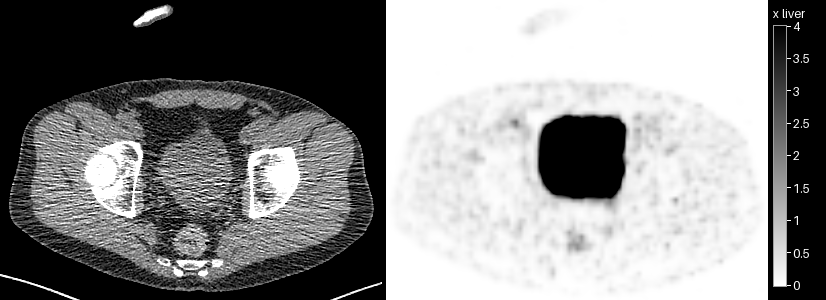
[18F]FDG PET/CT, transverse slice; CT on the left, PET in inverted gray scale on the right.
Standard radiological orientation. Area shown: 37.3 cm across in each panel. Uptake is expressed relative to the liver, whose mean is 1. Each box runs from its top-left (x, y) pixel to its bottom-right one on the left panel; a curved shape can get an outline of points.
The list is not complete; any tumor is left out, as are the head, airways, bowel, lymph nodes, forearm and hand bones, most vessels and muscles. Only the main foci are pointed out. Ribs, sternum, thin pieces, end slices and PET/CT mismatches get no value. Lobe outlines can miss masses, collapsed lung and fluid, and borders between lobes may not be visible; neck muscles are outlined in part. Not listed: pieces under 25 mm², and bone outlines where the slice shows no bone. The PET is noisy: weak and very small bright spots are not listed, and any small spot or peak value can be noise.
Pelvic level.
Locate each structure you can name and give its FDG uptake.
| Structure | Location | Uptake |
|---|---|---|
| bladder | (164, 126) to (225, 157) | peak above the display maximum of 4 x liver |
| left external iliac or femoral artery | (253, 117) to (269, 128) | - |
| right external iliac or femoral artery | (116, 112) to (127, 122) | - |
| left external iliac or femoral vein | (239, 125) to (255, 144) | about 0.7 x liver |
| right external iliac or femoral vein | (127, 120) to (143, 138) | - |
| left gluteus maximus | outline (339, 197) (344, 197) (346, 212) (335, 232) (240, 270) (228, 267) (231, 257) (239, 249) (273, 231) (317, 216) | about 0.2 x liver |
| right gluteus maximus | outline (36, 185) (62, 205) (96, 217) (138, 240) (160, 268) (153, 270) (136, 264) (101, 245) (47, 224) (34, 208) | about 0.2 x liver |
| left gluteus medius | (290, 139) to (349, 221) | about 0.3 x liver |
| right gluteus medius | (34, 132) to (78, 207) | about 0.3 x liver |
| left gluteus minimus | outline (310, 154) (317, 169) (314, 184) (306, 201) (287, 212) (285, 208) (293, 198) (301, 179) (302, 166) | about 0.3 x liver |
| right gluteus minimus | outline (68, 156) (72, 156) (78, 176) (95, 202) (85, 198) (73, 184) (65, 168) (65, 159) | - |
| left iliopsoas muscle | (254, 114) to (314, 145) | about 0.4 x liver |
| right iliopsoas muscle | (84, 109) to (130, 139) | about 0.4 x liver |
| left iliac bone and acetabulum | (248, 146) to (298, 218) | about 0.2 x liver |
| right iliac bone and acetabulum | (87, 142) to (141, 216) | about 0.2 x liver |
| sacrum | (173, 260) to (223, 275) and (158, 259) to (170, 265) | - |
| right femur | (83, 153) to (117, 186) | about 0.2 x liver |
Increased uptake in or close to the bladder lies at (152, 114) to (240, 201); peak above the display maximum of 4 x liver. The bladder's area of uptake on PET is larger than its outline on the CT.